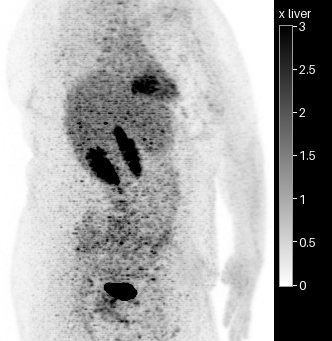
FDG PET of the trunk, maximum intensity projection, seen from 60° right of the front (right anterior oblique), from the shoulders to the upper thighs; darker means more uptake.
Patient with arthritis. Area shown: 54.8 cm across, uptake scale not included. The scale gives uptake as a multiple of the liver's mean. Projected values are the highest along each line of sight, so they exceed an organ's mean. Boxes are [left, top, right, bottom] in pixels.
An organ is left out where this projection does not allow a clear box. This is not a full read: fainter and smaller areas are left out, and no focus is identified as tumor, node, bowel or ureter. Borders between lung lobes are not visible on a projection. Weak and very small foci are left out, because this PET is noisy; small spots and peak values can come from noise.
Visible uptake, head to foot:
Heart: [110, 50, 181, 109]; peak above 3 times the liver's mean, the top of the scale
Liver: [67, 69, 174, 178]; projected value about 1.6 x the liver's mean
Left kidney: [107, 121, 147, 183]; peak above 3 times the liver's mean, the top of the scale
Right kidney: [80, 142, 127, 192]; peak above 3 times the liver's mean, the top of the scale
Urinary bladder: [103, 277, 143, 308]; peak above 3 times the liver's mean, the top of the scale